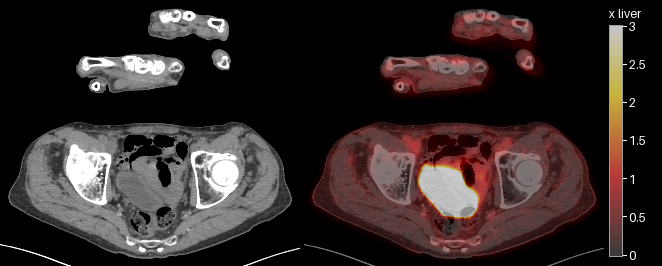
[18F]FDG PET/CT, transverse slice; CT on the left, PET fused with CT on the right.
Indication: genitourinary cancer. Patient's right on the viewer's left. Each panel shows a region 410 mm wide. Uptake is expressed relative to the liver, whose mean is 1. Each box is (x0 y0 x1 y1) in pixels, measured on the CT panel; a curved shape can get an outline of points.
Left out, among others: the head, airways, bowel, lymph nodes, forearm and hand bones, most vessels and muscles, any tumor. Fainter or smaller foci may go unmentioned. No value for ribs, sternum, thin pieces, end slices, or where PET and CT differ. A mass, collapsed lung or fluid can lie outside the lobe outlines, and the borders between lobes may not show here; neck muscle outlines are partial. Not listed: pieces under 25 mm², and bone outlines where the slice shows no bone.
Pelvis.
[{"structure": "bladder", "location": "(116 171 150 205)", "uptake": "peak above the display maximum of 3 x liver"}, {"structure": "left external iliac or femoral artery", "location": "(198 137 206 145)"}, {"structure": "right external iliac or femoral artery", "location": "(99 136 106 142)"}, {"structure": "left external iliac or femoral vein", "location": "(190 142 199 151)"}, {"structure": "right external iliac or femoral vein", "location": "(106 140 116 152)"}, {"structure": "left gluteus maximus", "location": "outline 269,197 269,204 260,213 187,247 180,244 185,234 209,219 253,206", "uptake": "about 0.2 x liver"}, {"structure": "right gluteus maximus", "location": "outline 31,192 54,205 110,223 125,242 117,244 46,213 32,203", "uptake": "about 0.2 x liver"}, {"structure": "left gluteus medius", "location": "(236 150 275 206)", "uptake": "about 0.2 x liver"}, {"structure": "right gluteus medius", "location": "(28 149 67 203)", "uptake": "about 0.3 x liver"}, {"structure": "left gluteus minimus", "location": "outline 253,153 256,170 252,182 238,197 225,203 224,201 243,180", "uptake": "about 0.3 x liver"}, {"structure": "right gluteus minimus", "location": "outline 51,146 56,146 60,169 80,198 66,192 52,172 47,156 47,151", "uptake": "about 0.3 x liver"}, {"structure": "left iliopsoas muscle", "location": "(205 131 237 151)", "uptake": "about 0.3 x liver"}, {"structure": "right iliopsoas muscle", "location": "(62 130 105 151)", "uptake": "about 0.3 x liver"}, {"structure": "left iliac bone and acetabulum", "location": "(190 150 238 208)", "uptake": "about 0.1 x liver"}, {"structure": "right iliac bone and acetabulum", "location": "(66 144 110 204)", "uptake": "about 0.2 x liver"}, {"structure": "sacrum", "location": "(127 236 175 251)", "uptake": "about 0.5 x liver"}, {"structure": "left femur", "location": "(212 160 239 185)", "uptake": "about 0.1 x liver"}]
On PET there is increased uptake at (114 165 173 216), in or next to the bladder (peak above the display maximum of 3 x liver). The bladder's area of uptake on PET is larger than its outline on the CT.